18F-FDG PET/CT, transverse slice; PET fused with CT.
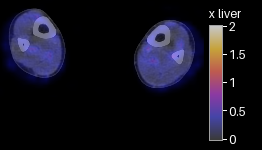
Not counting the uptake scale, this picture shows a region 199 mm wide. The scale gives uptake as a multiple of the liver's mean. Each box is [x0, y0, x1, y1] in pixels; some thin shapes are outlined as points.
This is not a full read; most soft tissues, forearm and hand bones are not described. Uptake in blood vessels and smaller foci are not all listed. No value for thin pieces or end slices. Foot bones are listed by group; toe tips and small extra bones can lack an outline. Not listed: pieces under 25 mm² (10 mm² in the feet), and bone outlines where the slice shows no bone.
The slice passes through the lower legs.
Left fibula: [172, 50, 183, 63]. Right fibula: [18, 38, 29, 51]. Left tibia [147, 25, 170, 47]: about 0.2 x liver. Right tibia [33, 16, 55, 39]: about 0.2 x liver.